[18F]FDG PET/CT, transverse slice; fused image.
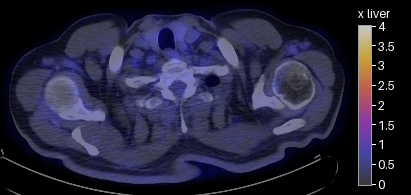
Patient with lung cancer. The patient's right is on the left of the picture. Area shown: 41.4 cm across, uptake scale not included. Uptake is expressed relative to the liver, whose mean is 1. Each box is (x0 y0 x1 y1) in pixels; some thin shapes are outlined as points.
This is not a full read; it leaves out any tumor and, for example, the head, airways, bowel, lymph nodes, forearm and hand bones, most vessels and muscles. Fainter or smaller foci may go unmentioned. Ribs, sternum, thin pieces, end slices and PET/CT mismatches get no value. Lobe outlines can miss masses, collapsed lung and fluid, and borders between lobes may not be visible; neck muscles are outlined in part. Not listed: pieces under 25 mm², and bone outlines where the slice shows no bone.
The slice passes through the thoracic inlet.
Anatomy and uptake:
Left upper lobe: (208 77 217 85)
Left thyroid lobe: (167 23 186 42)
Right thyroid lobe: (145 26 161 50)
Left deep back muscles: (186 97 208 128); mean uptake 0.3 times the liver's
Right deep back muscles: (150 102 176 131); mean uptake 0.4 times the liver's
Left clavicle: (218 38 236 64)
Right clavicle: (110 46 122 69)
Left humerus: (272 61 314 108); mean uptake 0.1 times the liver's
Right humerus: (46 76 80 115); mean uptake 0.2 times the liver's
Left scapula: (253 82 285 108) and (274 119 304 133); mean uptake 0.4 times the liver's
Right scapula: (61 100 103 123) and outline 78,125 80,125 81,136 86,142 96,148 96,154 89,153 73,137 73,131; mean uptake 0.4 times the liver's
Vertebrae (parts of three levels): (162 60 185 71) and (155 69 197 99) and (199 92 212 101) and (146 97 161 108) and (181 114 186 131)
Right ribs: (125 75 158 86) and (136 98 147 106)
Left rib: (191 61 231 75)